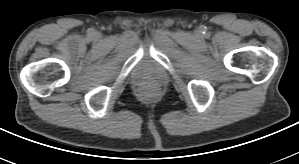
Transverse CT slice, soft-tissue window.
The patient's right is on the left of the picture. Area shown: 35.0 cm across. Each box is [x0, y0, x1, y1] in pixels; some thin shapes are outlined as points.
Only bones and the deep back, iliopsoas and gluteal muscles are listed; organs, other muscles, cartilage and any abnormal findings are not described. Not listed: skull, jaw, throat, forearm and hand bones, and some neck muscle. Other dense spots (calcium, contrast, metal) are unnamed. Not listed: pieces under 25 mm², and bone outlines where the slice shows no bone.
The slice passes through the pelvis.
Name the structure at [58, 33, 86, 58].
Right iliopsoas.
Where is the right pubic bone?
Outline 139,48 142,48 141,57 127,74 118,80 124,64.
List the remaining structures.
Right femur: [20, 58, 69, 96]
Left iliopsoas: [214, 31, 237, 46]
Right gluteus maximus: [32, 101, 139, 138]
Left femur: [224, 45, 277, 83]
Left gluteus maximus: [163, 87, 264, 135]
Right ischium: [85, 86, 110, 117]
Left ischium: [188, 80, 213, 111]
Left pubic bone: [150, 44, 172, 71]